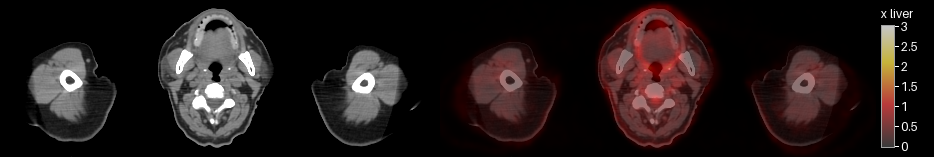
FDG PET/CT, transverse slice; left: CT; right: fused PET/CT.
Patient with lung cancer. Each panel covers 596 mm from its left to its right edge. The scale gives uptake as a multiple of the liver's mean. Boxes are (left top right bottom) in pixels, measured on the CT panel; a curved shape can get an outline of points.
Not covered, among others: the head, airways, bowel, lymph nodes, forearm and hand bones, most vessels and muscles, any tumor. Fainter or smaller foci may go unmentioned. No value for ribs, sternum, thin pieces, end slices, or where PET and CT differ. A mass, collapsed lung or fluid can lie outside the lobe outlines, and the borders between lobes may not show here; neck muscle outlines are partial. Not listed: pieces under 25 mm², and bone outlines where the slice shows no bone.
Level of the upper cervical spine.
Outlined structures:
Left humerus: (352 73 374 92); mean uptake 0.2 times the liver's
Right humerus: (60 70 81 91); mean uptake 0.2 times the liver's
Cervical vertebrae (parts of two levels): (205 83 222 96) and (193 97 203 108) and (226 99 233 106) and (200 100 209 110) and (218 102 229 110)